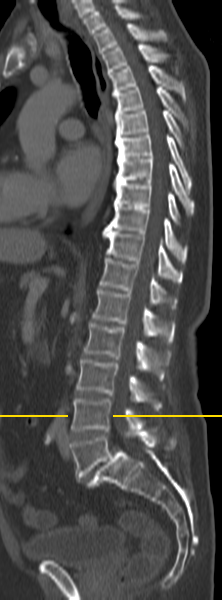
The yellow line on this side view shows where the following axial slice lies.
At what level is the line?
The line crosses the L4 vertebral body.
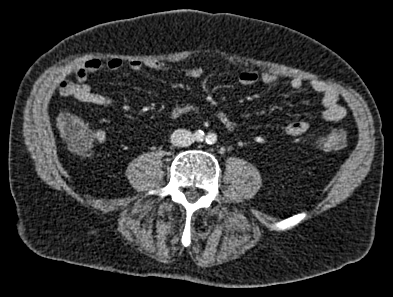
CT, axial slice, soft-tissue window.
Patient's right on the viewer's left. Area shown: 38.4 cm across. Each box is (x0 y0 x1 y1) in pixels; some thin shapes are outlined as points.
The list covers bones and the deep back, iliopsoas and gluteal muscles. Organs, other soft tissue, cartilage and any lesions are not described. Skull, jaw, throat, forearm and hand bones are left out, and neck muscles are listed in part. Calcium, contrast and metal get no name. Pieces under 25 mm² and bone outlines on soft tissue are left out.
Labeled structures:
- L4 vertebra: outline 186,151 207,152 218,163 215,194 207,207 200,207 190,215 187,245 182,242 185,206 174,200 170,193 164,196 149,193 161,191 168,185 174,158
- Left ilium: (271 212 305 230)
- Left deep back muscles: (196 215 253 264)
- Right deep back muscles: (119 204 181 257)
- Left psoas: (225 158 259 199)
- Right psoas: (131 151 164 188)